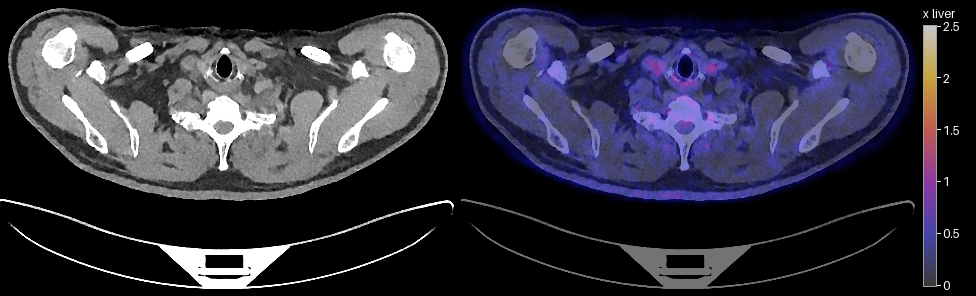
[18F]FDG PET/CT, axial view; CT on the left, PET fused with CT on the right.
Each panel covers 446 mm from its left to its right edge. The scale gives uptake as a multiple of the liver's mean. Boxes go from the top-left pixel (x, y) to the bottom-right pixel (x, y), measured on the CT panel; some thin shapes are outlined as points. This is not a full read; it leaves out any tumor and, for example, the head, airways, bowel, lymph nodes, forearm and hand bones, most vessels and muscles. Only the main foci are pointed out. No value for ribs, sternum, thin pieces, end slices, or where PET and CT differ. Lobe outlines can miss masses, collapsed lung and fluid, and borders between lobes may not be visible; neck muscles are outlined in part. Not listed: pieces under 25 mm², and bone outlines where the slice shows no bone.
Lower neck and top of the chest.
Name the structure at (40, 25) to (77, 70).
Right humerus, mean uptake 0.1 times the liver's.
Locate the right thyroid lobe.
At (198, 61) to (206, 72).
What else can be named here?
Right clavicle: (127, 41) to (156, 60)
Vertebrae (parts of two levels): (209, 97) to (239, 110) and outline (210, 110) (223, 114) (237, 111) (244, 122) (252, 125) (252, 129) (232, 140) (226, 151) (225, 169) (220, 169) (217, 143) (203, 130) (187, 130) (184, 126) (187, 120) (205, 119); mean uptake 0.5 times the liver's
Left clavicle: (298, 44) to (328, 61)
Right rib: (171, 112) to (192, 124)
Left thyroid lobe: (241, 64) to (248, 72)
Right scapula: outline (63, 96) (76, 100) (83, 115) (107, 140) (108, 153) (92, 146) (86, 127) (63, 103) and (71, 56) to (107, 84) and outline (108, 104) (113, 105) (119, 111) (131, 130) (137, 134) (137, 149) (134, 155) (129, 149) (127, 129) (121, 121) (123, 120); mean uptake 0.5 times the liver's
Left humerus: (382, 30) to (417, 75); mean uptake 0.1 times the liver's
Left scapula: outline (378, 99) (386, 99) (388, 104) (361, 125) (357, 141) (351, 149) (338, 152) (338, 140) (366, 115) and (350, 54) to (385, 83) and outline (330, 107) (336, 109) (334, 114) (329, 114) (326, 117) (320, 130) (317, 146) (312, 150) (310, 130) (324, 114) (329, 112); mean uptake 0.4 times the liver's
Left rib: (247, 112) to (276, 124)
Right deep back muscles: (186, 134) to (216, 165); mean uptake 0.4 times the liver's
Left deep back muscles: (231, 135) to (261, 168); mean uptake 0.4 times the liver's